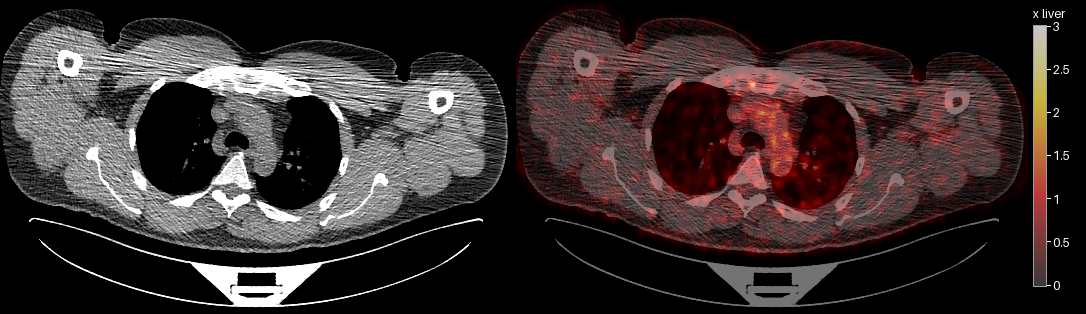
18F-FDG PET/CT, axial slice; CT on the left, PET fused with CT on the right.
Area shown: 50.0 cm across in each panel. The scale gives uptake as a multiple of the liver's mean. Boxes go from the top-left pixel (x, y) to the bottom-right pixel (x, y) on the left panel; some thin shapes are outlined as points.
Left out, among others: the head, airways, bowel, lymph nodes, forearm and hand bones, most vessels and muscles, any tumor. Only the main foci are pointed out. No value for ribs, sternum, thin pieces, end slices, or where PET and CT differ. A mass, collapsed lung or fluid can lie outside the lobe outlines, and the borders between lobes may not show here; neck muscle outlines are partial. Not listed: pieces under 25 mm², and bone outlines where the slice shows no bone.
Thoracic level.
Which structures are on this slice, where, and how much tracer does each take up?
| Structure | Location | Uptake |
|---|---|---|
| left lower lobe | outline (255, 172) (298, 206) (285, 208) (270, 202) (259, 191) (253, 175) | - |
| right lower lobe | (176, 172) to (215, 192) | - |
| left upper lobe | (261, 98) to (338, 206) | mean uptake 0.4 times the liver's |
| right upper lobe | (138, 86) to (225, 192) | mean uptake 0.3 times the liver's |
| aorta | (241, 109) to (277, 172) | mean uptake 0.9 times the liver's |
| left deep back muscles | (234, 207) to (265, 231) | mean uptake 0.2 times the liver's |
| right deep back muscles | (194, 201) to (223, 223) | mean uptake 0.4 times the liver's |
| left humerus | (428, 90) to (453, 113) | mean uptake 0.3 times the liver's |
| right humerus | (57, 49) to (82, 76) | mean uptake 0.2 times the liver's |
| left scapula | outline (378, 173) (385, 176) (386, 184) (377, 184) (360, 207) (348, 215) (333, 217) (324, 224) (320, 223) (329, 215) (341, 215) (356, 208) (369, 194) (373, 180) | - |
| right scapula | outline (92, 147) (96, 147) (98, 150) (102, 178) (125, 204) (138, 209) (139, 213) (130, 210) (120, 202) (100, 179) (96, 163) (86, 157) (88, 150) | - |
| sternum | (216, 66) to (274, 94) | - |
| vertebrae (parts of two levels) | (217, 153) to (250, 187) and (214, 190) to (225, 197) and (212, 193) to (248, 215) and (235, 193) to (248, 200) | mean uptake 0.7 times the liver's |
| right ribs | (188, 70) to (208, 86) and (151, 78) to (163, 89) and (129, 128) to (134, 147) and (132, 170) to (145, 189) and (213, 178) to (217, 185) and (172, 192) to (205, 206) | - |
| left ribs | (289, 79) to (310, 95) and (331, 102) to (342, 120) and (340, 156) to (347, 174) and (321, 193) to (334, 211) and (257, 201) to (297, 220) | - |